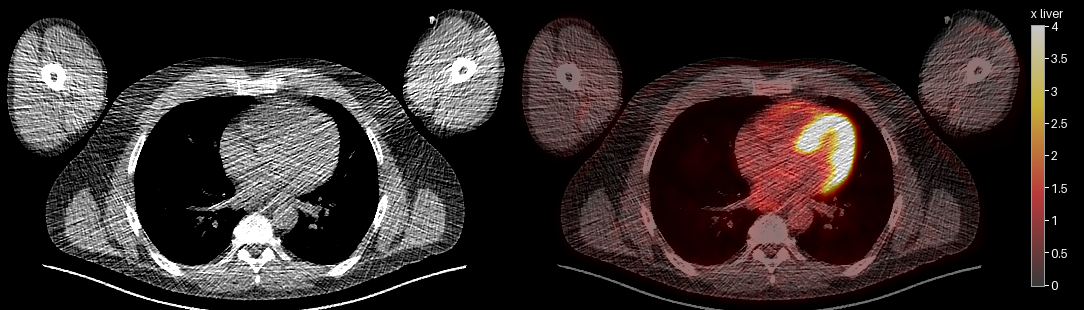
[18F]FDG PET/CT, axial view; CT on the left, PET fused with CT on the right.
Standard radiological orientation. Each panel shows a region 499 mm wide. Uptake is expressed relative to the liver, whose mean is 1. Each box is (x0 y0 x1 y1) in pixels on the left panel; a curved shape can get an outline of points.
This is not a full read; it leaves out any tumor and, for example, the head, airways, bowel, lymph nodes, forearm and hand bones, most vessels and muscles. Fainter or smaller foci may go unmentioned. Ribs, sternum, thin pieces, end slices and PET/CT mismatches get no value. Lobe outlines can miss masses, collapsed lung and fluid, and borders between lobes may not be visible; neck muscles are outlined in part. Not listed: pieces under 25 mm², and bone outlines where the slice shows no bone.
The slice passes through the chest.
| Structure | Location | Uptake |
|---|---|---|
| left lower lobe | (284 191 376 265) | mean uptake 0.3 times the liver's |
| right lower lobe | (135 168 243 265) | mean uptake 0.3 times the liver's |
| right middle lobe | (135 97 254 184) | mean uptake 0.2 times the liver's |
| left upper lobe | (311 97 377 204) | mean uptake 0.2 times the liver's |
| myocardium | outline 316,115 326,117 338,129 339,159 329,179 315,188 302,189 299,184 315,178 330,160 331,135 327,127 319,123 311,126 290,149 282,151 276,147 302,121 | above 4 times the liver's mean, the top of the scale |
| left atrium | (239 170 298 203) | mean uptake 1.0 times the liver's |
| right atrium | (219 132 256 179) | mean uptake 0.9 times the liver's |
| left ventricle | (271 124 330 183) | mean uptake 2.0 times the liver's |
| right ventricle | (242 100 318 149) | mean uptake 1.2 times the liver's |
| aorta | (274 205 297 230) | mean uptake 0.8 times the liver's |
| left deep back muscles | (262 263 304 286) | mean uptake 0.3 times the liver's |
| right deep back muscles | (213 261 252 286) | mean uptake 0.3 times the liver's |
| left humerus | (451 57 475 83) | mean uptake 0.3 times the liver's |
| right humerus | (41 63 66 90) | mean uptake 0.2 times the liver's |
| sternum | (236 78 276 93) | - |
| vertebrae (parts of two levels) | (236 224 270 242) and (262 247 272 256) and (239 249 247 254) and (239 254 272 273) | - |
| right ribs | (128 134 145 169) and (126 206 138 233) and (216 239 239 266) and (150 251 179 274) | - |
| left ribs | (367 127 383 159) and (374 195 387 226) and (272 239 289 259) and (331 255 359 274) | - |